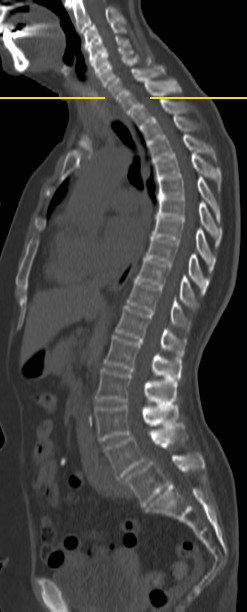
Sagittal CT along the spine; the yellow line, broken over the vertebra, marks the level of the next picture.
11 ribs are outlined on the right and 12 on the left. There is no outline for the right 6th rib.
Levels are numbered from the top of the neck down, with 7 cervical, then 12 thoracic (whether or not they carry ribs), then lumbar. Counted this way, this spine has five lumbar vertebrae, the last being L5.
The slice is at T1.
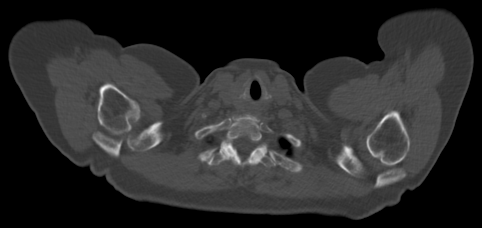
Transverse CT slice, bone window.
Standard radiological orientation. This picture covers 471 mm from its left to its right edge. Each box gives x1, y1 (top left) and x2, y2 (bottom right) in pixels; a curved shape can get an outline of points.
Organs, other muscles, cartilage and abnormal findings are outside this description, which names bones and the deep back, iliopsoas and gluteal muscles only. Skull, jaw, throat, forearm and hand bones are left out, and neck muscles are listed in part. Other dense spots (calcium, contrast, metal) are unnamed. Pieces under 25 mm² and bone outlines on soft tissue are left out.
| Structure | Location |
|---|---|
| part of C7 | x1=233 y1=115 x2=258 y2=122 |
| T1 vertebra | x1=222 y1=123 x2=261 y2=142 and x1=230 y1=150 x2=249 y2=165 |
| part of T2 | x1=248 y1=146 x2=275 y2=166 and x1=208 y1=143 x2=233 y2=165 |
| left 1st rib | x1=285 y1=134 x2=299 y2=146 |
| left 2nd rib | outline 267,148 278,155 286,156 294,163 298,163 301,169 291,171 280,165 267,152 |
| right 1st rib | x1=196 y1=123 x2=224 y2=139 |
| right 2nd rib | x1=198 y1=150 x2=214 y2=162 |
| left clavicle | x1=336 y1=146 x2=363 y2=174 |
| right clavicle | x1=127 y1=123 x2=162 y2=149 |
| left humerus | x1=366 y1=110 x2=409 y2=166 |
| right humerus | x1=98 y1=83 x2=139 y2=135 |
| left scapula | x1=375 y1=167 x2=403 y2=187 |
| right scapula | x1=94 y1=130 x2=131 y2=157 |
| left deep back muscles | x1=247 y1=164 x2=273 y2=185 |
| right deep back muscles | x1=211 y1=161 x2=236 y2=182 |